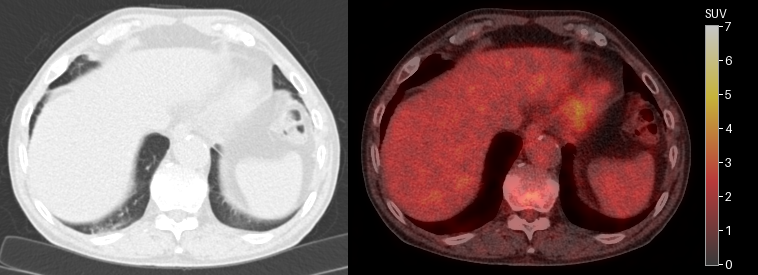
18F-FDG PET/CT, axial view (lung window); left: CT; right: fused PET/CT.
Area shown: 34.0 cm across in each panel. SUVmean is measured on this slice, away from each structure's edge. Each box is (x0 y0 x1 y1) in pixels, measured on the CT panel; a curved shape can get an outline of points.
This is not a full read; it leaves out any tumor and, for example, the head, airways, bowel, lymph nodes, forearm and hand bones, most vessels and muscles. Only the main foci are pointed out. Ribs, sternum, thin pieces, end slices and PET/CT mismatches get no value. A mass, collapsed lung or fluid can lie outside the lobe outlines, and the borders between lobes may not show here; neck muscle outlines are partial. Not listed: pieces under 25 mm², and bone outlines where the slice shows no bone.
Level of the lung bases and upper abdomen.
[{"structure": "liver", "location": "(30 46 218 221)", "uptake": "SUVmean 2.2"}, {"structure": "left lower lobe", "location": "outline 216,145 220,146 218,178 221,192 232,207 265,220 283,219 297,212 288,221 269,230 238,229 219,221 208,198 210,148 and (292 93 301 101)", "uptake": "SUVmean 0.5, well below the liver"}, {"structure": "right lower lobe", "location": "outline 152,133 167,137 169,145 149,182 149,199 143,215 129,226 106,232 82,233 67,226 64,222 84,223 100,219 127,199 133,187 136,156 142,140 and (28 94 46 133)", "uptake": "SUVmean 0.6, well below the liver"}, {"structure": "right middle lobe", "location": "outline 78,56 94,60 97,65 64,84 51,87 50,83 61,76"}, {"structure": "left upper lobe", "location": "(273 65 297 92)"}, {"structure": "spleen", "location": "(235 153 301 218)", "uptake": "SUVmean 2.0, similar to the liver"}, {"structure": "myocardium", "location": "(225 82 257 115)"}, {"structure": "aorta", "location": "(173 136 209 167)", "uptake": "SUVmean 1.9, similar to the liver"}, {"structure": "inferior vena cava", "location": "(144 113 169 130)", "uptake": "SUVmean 1.6, below the liver"}, {"structure": "left deep back muscles", "location": "(184 230 240 255)", "uptake": "SUVmean 0.7"}, {"structure": "right deep back muscles", "location": "(119 230 172 253)", "uptake": "SUVmean 0.8"}, {"structure": "vertebra", "location": "(152 177 206 212) and (156 219 197 239)", "uptake": "SUVmean 1.9"}, {"structure": "right ribs", "location": "(45 57 67 81) and (22 103 32 122) and (19 143 26 170) and (35 200 52 222) and (91 234 121 244)"}, {"structure": "left ribs", "location": "(290 73 306 92) and (312 110 321 127) and (318 145 324 165) and (302 191 315 215) and (244 234 272 243)"}]